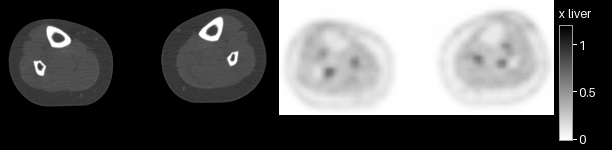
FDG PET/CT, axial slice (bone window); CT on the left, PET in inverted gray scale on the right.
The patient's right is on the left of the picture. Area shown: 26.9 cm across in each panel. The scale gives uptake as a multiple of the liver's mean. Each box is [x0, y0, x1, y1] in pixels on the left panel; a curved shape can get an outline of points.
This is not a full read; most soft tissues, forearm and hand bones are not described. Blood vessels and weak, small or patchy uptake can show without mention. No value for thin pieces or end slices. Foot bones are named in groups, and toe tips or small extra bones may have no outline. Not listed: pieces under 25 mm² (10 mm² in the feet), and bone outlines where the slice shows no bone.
Lower legs.
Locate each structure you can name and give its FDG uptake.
The left fibula is at [226, 50, 238, 66]. The right fibula is at [33, 60, 45, 76]. The left tibia is at [198, 16, 223, 42], mean uptake 0.1 times the liver's. Right tibia [45, 25, 70, 48]: mean uptake 0.2 times the liver's.